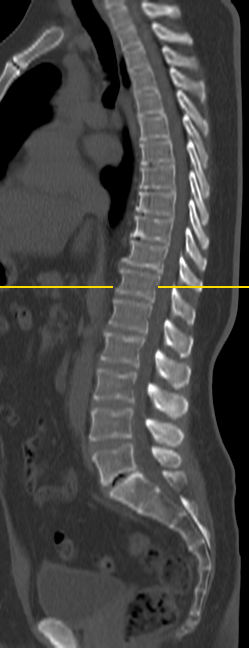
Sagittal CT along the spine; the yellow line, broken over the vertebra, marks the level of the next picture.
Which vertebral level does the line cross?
The line runs through the body of T12.
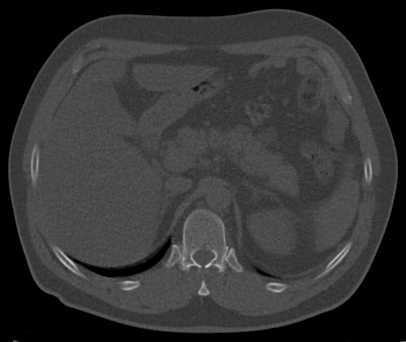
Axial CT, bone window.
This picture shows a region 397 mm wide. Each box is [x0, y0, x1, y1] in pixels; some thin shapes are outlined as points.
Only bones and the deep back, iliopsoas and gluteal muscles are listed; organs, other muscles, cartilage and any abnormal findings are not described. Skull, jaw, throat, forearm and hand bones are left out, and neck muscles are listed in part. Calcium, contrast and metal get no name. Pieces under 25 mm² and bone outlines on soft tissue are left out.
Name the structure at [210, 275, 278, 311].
Left paraspinal muscles.
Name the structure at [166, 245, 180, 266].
Right rib 12.
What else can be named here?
Right rib 9: [30, 145, 37, 186]
T12: [181, 210, 228, 271]
Right rib 10: [53, 247, 86, 278]
Right paraspinal muscles: [124, 270, 197, 308]
Left rib 11: [266, 282, 285, 292]
Right rib 11: [121, 281, 138, 289]
Left rib 9: [364, 159, 371, 183]
Left rib 12: [226, 248, 242, 271]
Left rib 10: [313, 244, 349, 280]
Left rib 8: [343, 95, 351, 103]
Part of T11: [198, 281, 208, 295]